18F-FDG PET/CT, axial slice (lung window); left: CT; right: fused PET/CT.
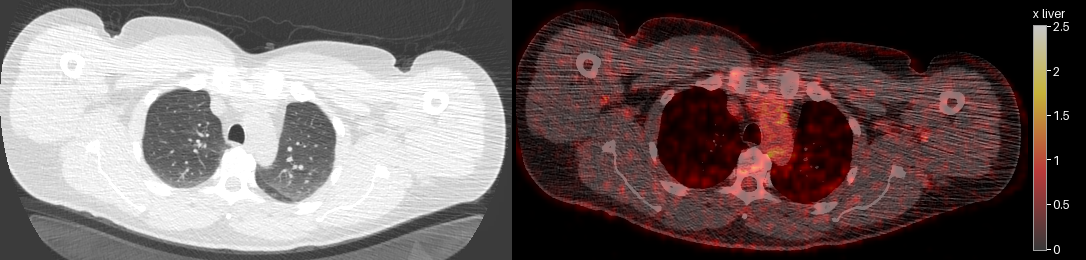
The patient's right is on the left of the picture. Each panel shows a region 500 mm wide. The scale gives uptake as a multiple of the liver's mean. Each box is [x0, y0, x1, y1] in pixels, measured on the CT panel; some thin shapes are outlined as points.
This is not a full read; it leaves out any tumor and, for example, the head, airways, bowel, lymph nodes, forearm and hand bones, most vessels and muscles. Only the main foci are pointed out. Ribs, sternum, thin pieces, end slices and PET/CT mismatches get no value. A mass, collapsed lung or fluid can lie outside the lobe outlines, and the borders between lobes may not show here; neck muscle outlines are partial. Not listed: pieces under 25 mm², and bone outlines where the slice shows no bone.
Chest.
Lower lobe of the left lung at [258, 181, 289, 202]. Upper lobe of the left lung, [256, 104, 335, 200], about 0.3 x liver. The upper lobe of the right lung is at [144, 91, 231, 186], about 0.3 x liver. Aorta [245, 115, 275, 157]: about 0.8 x liver. Left paraspinal muscles, [234, 201, 265, 224], about 0.3 x liver. Right paraspinal muscles [194, 196, 225, 218]: about 0.3 x liver. Left clavicle [260, 70, 284, 97]: about 0.3 x liver. Right clavicle [211, 66, 234, 93]: about 0.6 x liver. Left humerus, [423, 91, 448, 114], about 0.3 x liver. The right humerus is at [60, 52, 84, 78], about 0.3 x liver. The left scapula is at outline 379,165 386,168 388,175 377,177 371,190 359,203 348,209 331,211 322,220 317,220 318,217 331,209 358,201 369,189 375,169. The right scapula is at outline 95,140 99,143 102,170 127,200 144,206 143,210 123,198 100,171 97,155 86,149 87,145. Sternum: [234, 69, 261, 90]. Vertebrae (parts of two levels) [231, 148, 251, 158] and [204, 155, 260, 204]: about 0.8 x liver. The right ribs are at [180, 75, 205, 89] and [144, 90, 157, 101] and [134, 142, 139, 158] and [144, 181, 168, 195]. Left ribs at [291, 82, 314, 100] and [334, 118, 344, 134] and [332, 167, 340, 181] and [249, 173, 255, 185] and [297, 202, 320, 214].